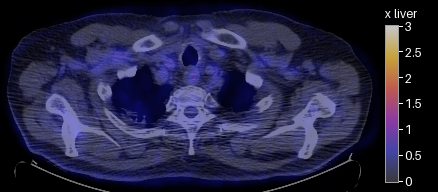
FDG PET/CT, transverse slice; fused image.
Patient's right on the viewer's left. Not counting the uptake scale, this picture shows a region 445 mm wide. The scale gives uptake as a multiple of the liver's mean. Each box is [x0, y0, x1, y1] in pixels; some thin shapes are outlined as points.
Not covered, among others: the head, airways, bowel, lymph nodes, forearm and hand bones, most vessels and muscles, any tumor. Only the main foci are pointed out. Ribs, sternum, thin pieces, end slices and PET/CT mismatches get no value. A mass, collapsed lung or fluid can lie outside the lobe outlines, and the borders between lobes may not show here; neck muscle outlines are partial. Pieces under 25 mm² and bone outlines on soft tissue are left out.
The slice passes through the thoracic inlet.
Outlined structures:
- Left upper lobe: [220, 72, 254, 111]
- Right upper lobe: [112, 68, 168, 125]; mean uptake 0.3 times the liver's
- Right thyroid lobe: [176, 44, 183, 53]
- Left deep back muscles: [198, 123, 221, 150]; mean uptake 0.2 times the liver's
- Right deep back muscles: [160, 123, 185, 150]; mean uptake 0.2 times the liver's
- Left clavicle: [204, 29, 245, 49]; mean uptake 0.2 times the liver's
- Right clavicle: [132, 35, 160, 52]; mean uptake 0.3 times the liver's
- Left humerus: [324, 94, 335, 105]
- Left scapula: outline 317,93 327,97 335,109 330,116 317,117 314,120 317,142 308,157 301,157 299,152 304,142 304,133 300,128 273,135 272,133 284,125 291,125 294,122 293,117; mean uptake 0.3 times the liver's
- Right scapula: outline 53,94 62,96 80,116 82,123 98,128 110,139 94,132 80,133 74,140 77,154 68,155 62,138 63,118 46,109 46,102; mean uptake 0.4 times the liver's
- Vertebrae (parts of two levels): [173, 85, 205, 99] and outline 187,102 202,102 203,107 214,116 204,121 195,132 191,154 187,130 179,122 168,120 177,103; mean uptake 0.4 times the liver's
- Right ribs: [118, 67, 135, 78] and [98, 85, 111, 100] and [167, 98, 173, 109] and outline 107,111 130,127 139,130 157,129 161,130 161,134 142,137 127,133 115,125 107,115
- Left ribs: [246, 72, 261, 87] and [256, 97, 271, 112] and [220, 123, 256, 131]